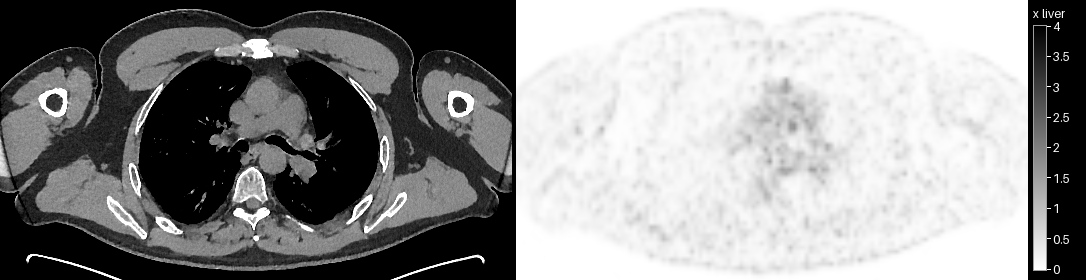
FDG PET/CT, transverse slice; CT on the left, PET in inverted gray scale on the right.
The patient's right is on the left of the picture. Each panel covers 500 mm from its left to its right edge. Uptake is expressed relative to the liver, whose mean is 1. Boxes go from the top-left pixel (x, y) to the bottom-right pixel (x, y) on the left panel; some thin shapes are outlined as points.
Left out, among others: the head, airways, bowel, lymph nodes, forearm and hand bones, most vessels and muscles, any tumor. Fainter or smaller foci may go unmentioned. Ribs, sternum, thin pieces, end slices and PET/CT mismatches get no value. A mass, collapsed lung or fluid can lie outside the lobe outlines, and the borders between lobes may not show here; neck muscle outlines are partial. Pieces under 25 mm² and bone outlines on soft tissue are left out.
Chest.
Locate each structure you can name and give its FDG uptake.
The lower lobe of the left lung is at (273, 167) to (340, 224), about 0.2 x liver. The lower lobe of the right lung is at (146, 153) to (240, 224), about 0.2 x liver. Upper lobe of the left lung (288, 61) to (378, 210): about 0.2 x liver. Upper lobe of the right lung, (138, 61) to (251, 181), about 0.2 x liver. The aorta is at (245, 78) to (278, 111) and (259, 147) to (286, 174), about 0.8 x liver. The pulmonary artery is at (235, 94) to (302, 147), about 0.9 x liver. Left paraspinal muscles (258, 219) to (293, 242): about 0.3 x liver. Right paraspinal muscles (214, 219) to (250, 242): about 0.3 x liver. The left humerus is at (448, 90) to (473, 117), about 0.1 x liver. The right humerus is at (38, 87) to (66, 117), about 0.2 x liver. The left scapula is at outline (401, 193) (406, 195) (403, 206) (393, 215) (385, 217) (372, 229) (365, 232) (365, 227) (374, 224). The right scapula is at outline (107, 198) (117, 202) (131, 216) (132, 220) (145, 231) (145, 238) (141, 238) (132, 227) (116, 217) (107, 206), about 0.5 x liver. The sternum is at (239, 39) to (274, 57). Vertebrae (parts of two levels) (233, 167) to (268, 203) and (236, 208) to (243, 212) and (233, 210) to (269, 229): about 0.6 x liver. Right ribs: (135, 83) to (162, 130) and (129, 163) to (139, 195) and (155, 217) to (182, 233). The left ribs are at (349, 77) to (374, 109) and (380, 136) to (388, 170) and (348, 194) to (371, 222) and (288, 218) to (318, 232).